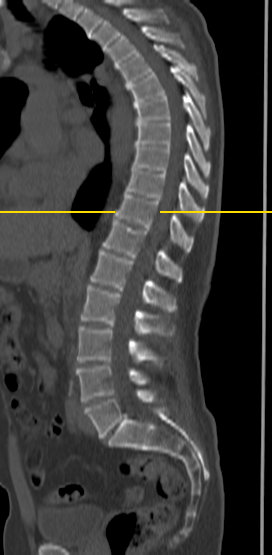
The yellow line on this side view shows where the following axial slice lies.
The slice is at T11.
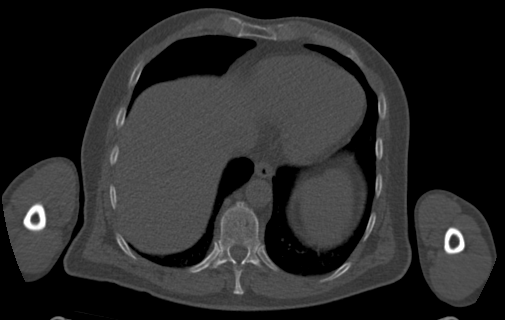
Axial CT, bone window.
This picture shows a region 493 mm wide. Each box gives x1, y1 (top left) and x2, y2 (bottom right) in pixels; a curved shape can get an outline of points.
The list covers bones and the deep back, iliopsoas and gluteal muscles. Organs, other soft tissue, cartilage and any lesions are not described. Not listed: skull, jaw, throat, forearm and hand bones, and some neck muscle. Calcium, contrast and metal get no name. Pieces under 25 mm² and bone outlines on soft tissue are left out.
Part of T10 at x1=234 y1=267 x2=242 y2=293. T11: x1=212 y1=206 x2=259 y2=267. The left rib 5 is at x1=348 y1=51 x2=362 y2=66. Left rib 6 at x1=378 y1=94 x2=385 y2=118. Left rib 7 at x1=375 y1=139 x2=382 y2=158. Left rib 8: x1=375 y1=174 x2=380 y2=198. Left rib 9 at x1=363 y1=213 x2=374 y2=241. Left rib 10: x1=320 y1=262 x2=350 y2=281. The left rib 11 is at x1=258 y1=245 x2=276 y2=269. Right rib 6: x1=129 y1=63 x2=142 y2=86. Right rib 7 at x1=117 y1=108 x2=125 y2=127. The right rib 8 is at x1=111 y1=147 x2=117 y2=164. Right rib 9: x1=111 y1=187 x2=116 y2=209. The right rib 10 is at x1=117 y1=234 x2=136 y2=260. Right rib 11 at x1=191 y1=242 x2=219 y2=272. Sternum at x1=238 y1=23 x2=276 y2=39. Left humerus at x1=444 y1=226 x2=464 y2=255. Right humerus: x1=23 y1=202 x2=46 y2=232. The left paraspinal muscles are at x1=243 y1=270 x2=303 y2=295. The right paraspinal muscles are at x1=174 y1=268 x2=233 y2=290.